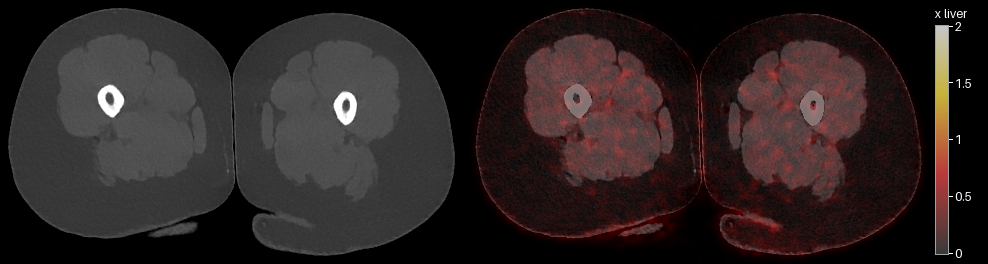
FDG PET/CT, axial view (bone window); left: CT; right: fused PET/CT.
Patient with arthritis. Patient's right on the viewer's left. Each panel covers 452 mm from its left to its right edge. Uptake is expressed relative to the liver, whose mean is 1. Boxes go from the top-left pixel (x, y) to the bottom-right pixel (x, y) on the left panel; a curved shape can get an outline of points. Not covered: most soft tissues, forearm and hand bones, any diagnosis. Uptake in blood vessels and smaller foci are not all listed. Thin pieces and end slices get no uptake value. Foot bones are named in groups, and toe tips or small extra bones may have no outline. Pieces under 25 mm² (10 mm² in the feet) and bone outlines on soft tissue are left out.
Thigh level.
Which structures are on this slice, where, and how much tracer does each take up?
Structures:
- Left femur: (333, 88) to (358, 124); mean uptake 0.2 times the liver's
- Right femur: (96, 82) to (124, 116); mean uptake 0.1 times the liver's